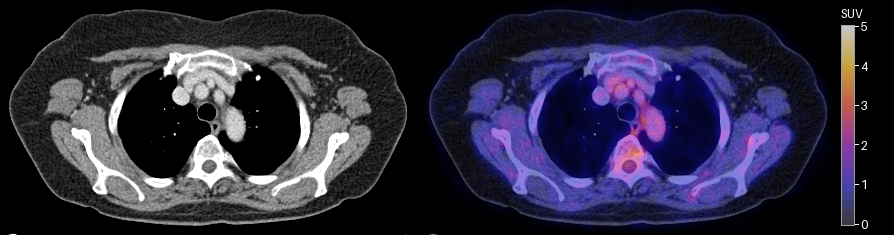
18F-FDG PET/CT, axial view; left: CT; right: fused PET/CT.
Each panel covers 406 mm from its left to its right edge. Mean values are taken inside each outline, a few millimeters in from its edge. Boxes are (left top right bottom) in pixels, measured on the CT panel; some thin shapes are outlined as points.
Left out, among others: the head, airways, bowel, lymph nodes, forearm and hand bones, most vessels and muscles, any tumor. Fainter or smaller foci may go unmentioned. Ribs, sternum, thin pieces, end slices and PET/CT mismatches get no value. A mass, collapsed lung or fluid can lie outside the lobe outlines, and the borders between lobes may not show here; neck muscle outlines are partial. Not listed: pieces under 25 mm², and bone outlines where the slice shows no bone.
Chest.
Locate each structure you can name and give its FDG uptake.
| Structure | Location | Uptake |
|---|---|---|
| left upper lobe | (218 70 299 174) | SUVmean 0.5 |
| right upper lobe | (118 73 208 177) | SUVmean 0.5 |
| aorta | (226 110 244 138) | - |
| left deep back muscles | (214 179 241 195) | SUVmean 0.9 |
| right deep back muscles | (178 179 207 197) | SUVmean 1.0 |
| left scapula | outline 335,132 345,132 348,137 336,148 325,171 324,193 315,195 317,182 312,177 301,177 276,191 280,184 316,167 325,157 329,138 | SUVmean 1.4 |
| right scapula | outline 73,128 88,131 94,156 134,183 141,199 135,188 120,176 106,178 105,193 94,189 97,169 84,144 72,134 | SUVmean 1.3 |
| sternum | (184 50 236 73) | - |
| vertebra | (186 136 237 184) | SUVmean 2.3 |
| right ribs | (163 59 171 75) and (109 92 124 132) and (146 178 171 186) | - |
| left ribs | (299 105 308 149) and (226 155 231 161) and (249 176 274 183) | - |